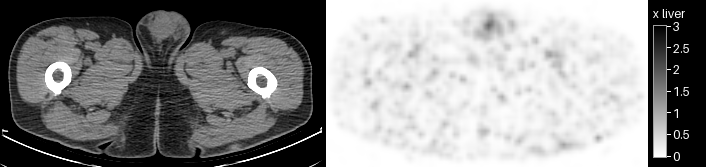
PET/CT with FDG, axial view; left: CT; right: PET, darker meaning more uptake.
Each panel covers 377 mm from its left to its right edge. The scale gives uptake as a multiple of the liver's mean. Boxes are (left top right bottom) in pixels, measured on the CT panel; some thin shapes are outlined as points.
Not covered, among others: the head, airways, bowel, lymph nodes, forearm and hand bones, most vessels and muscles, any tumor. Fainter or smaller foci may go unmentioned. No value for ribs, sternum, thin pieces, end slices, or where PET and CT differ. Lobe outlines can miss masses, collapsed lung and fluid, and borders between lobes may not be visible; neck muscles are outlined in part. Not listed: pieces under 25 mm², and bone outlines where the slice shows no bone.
Level of the upper thighs, below the pelvic bones.
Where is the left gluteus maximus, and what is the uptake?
At (195 107 272 144); mean uptake 0.2 times the liver's.
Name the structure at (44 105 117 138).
Right gluteus maximus, mean uptake 0.2 times the liver's.
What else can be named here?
Right femur: (45 61 71 94); mean uptake 0.3 times the liver's
Left femur: (248 67 276 97); mean uptake 0.2 times the liver's